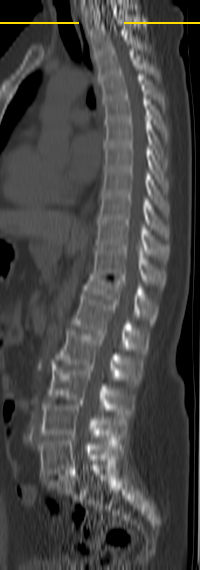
Sagittal CT along the spine; the yellow line, broken over the vertebra, marks the level of the next picture.
The line runs through the body of T1.
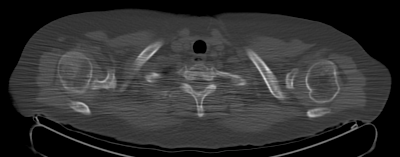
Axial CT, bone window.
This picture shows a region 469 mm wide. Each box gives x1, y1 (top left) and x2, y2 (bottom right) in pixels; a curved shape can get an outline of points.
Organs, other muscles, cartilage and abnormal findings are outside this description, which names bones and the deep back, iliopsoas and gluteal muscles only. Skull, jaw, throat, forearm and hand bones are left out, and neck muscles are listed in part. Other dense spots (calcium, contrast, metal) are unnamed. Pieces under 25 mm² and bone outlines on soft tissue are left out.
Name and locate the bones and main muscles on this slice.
Structures:
- T1: outline 209,85 214,85 215,88 203,98 201,102 202,115 199,116 194,97 183,90 181,86 189,86 194,91 202,91 and x1=184 y1=64 x2=213 y2=80
- Left clavicle: outline 249,51 273,74 279,85 288,93 287,98 280,100 272,94 248,54
- Right clavicle: outline 156,43 159,44 156,50 137,71 134,71 132,66 139,54 150,45 and x1=116 y1=84 x2=126 y2=90
- Left humerus: x1=305 y1=62 x2=339 y2=104
- Right humerus: x1=58 y1=51 x2=93 y2=94
- Left scapula: x1=307 y1=104 x2=328 y2=116 and x1=285 y1=70 x2=297 y2=92
- Right scapula: x1=89 y1=70 x2=116 y2=90 and x1=70 y1=100 x2=89 y2=112
- Left paraspinal muscles: x1=205 y1=93 x2=224 y2=113
- Right paraspinal muscles: x1=171 y1=93 x2=193 y2=112
- Right rib: x1=146 y1=73 x2=159 y2=82
- Left rib: x1=232 y1=75 x2=244 y2=85